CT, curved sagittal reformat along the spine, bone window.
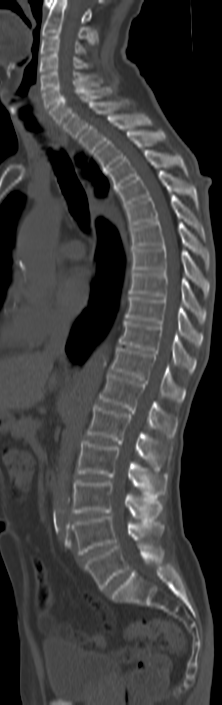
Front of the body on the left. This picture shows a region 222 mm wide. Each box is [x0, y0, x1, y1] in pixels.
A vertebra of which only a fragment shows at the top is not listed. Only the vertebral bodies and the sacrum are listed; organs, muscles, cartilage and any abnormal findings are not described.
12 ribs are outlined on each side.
Numbering runs down from C1 and counts 12 vertebrae as thoracic, with or without ribs. That leaves six lumbar vertebrae above the sacrum. Other ways of numbering can give other names.
The vertebral bodies shown are:
- C2: [43, 0, 67, 35] (cut by the top edge)
- C3: [41, 36, 59, 50]
- C4: [41, 55, 58, 68]
- C5: [41, 73, 58, 88]
- C6: [43, 90, 60, 104]
- C7: [51, 103, 68, 121]
- T1: [66, 116, 84, 135]
- T2: [81, 129, 102, 150]
- T3: [96, 145, 120, 166]
- T4: [110, 161, 133, 184]
- T5: [118, 180, 147, 203]
- T6: [127, 201, 156, 224]
- T7: [131, 225, 162, 245]
- T8: [133, 249, 165, 269]
- T9: [131, 273, 166, 296]
- T10: [128, 300, 163, 322]
- T11: [120, 324, 160, 350]
- T12: [113, 348, 153, 379]
- L1: [102, 376, 143, 407]
- L2: [89, 408, 129, 441]
- L3: [77, 443, 116, 473]
- L4: [72, 481, 110, 512]
- L5: [72, 516, 113, 551]
- L6: [87, 548, 126, 586]
- Sacrum and coccyx: [111, 567, 199, 695]